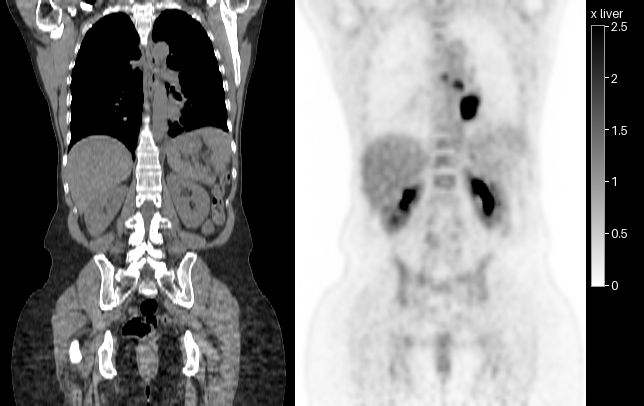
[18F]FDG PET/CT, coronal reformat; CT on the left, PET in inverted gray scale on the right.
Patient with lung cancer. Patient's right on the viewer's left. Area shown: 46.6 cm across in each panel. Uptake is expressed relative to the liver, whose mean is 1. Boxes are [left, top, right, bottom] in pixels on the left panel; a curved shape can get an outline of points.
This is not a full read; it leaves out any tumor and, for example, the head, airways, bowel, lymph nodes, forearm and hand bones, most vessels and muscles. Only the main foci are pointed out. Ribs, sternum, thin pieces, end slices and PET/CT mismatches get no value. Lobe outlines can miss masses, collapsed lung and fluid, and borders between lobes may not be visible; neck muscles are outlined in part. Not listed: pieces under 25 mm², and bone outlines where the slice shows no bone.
The plane lies in the back part of the trunk.
Left kidney, [167, 175, 209, 227], mean uptake 1.7 times the liver's. Right kidney, [85, 184, 127, 233], mean uptake 2.0 times the liver's. The liver is at [68, 137, 132, 214], here 1.0 times the whole liver's mean. The left lower lobe is at [169, 78, 228, 136], mean uptake 0.3 times the liver's. Right lower lobe, [69, 72, 142, 158], mean uptake 0.3 times the liver's. The left upper lobe is at [152, 9, 221, 80], mean uptake 0.2 times the liver's. Right upper lobe [70, 12, 139, 93]: mean uptake 0.2 times the liver's. Spleen [187, 128, 230, 171] and [167, 141, 206, 180] and [210, 175, 215, 180]: mean uptake 0.7 times the liver's. Stomach at [176, 134, 202, 155]. Aorta [152, 87, 166, 140] and [153, 44, 168, 58]: mean uptake 0.8 times the liver's. Pulmonary artery: [170, 72, 179, 86]. The left deep back muscles are at [163, 240, 182, 252]. Left gluteus maximus [206, 281, 239, 405]: mean uptake 0.2 times the liver's. The right gluteus maximus is at [54, 287, 80, 349], mean uptake 0.3 times the liver's. Left gluteus medius [193, 259, 210, 311]: mean uptake 0.3 times the liver's. The right gluteus medius is at [77, 262, 99, 314], mean uptake 0.3 times the liver's. The left psoas is at [163, 187, 175, 218]. Right psoas at [122, 184, 133, 218]. The left ilium is at [177, 253, 196, 308], mean uptake 0.8 times the liver's. The left hip bone is at [183, 331, 198, 377], mean uptake 0.6 times the liver's. The right ilium is at [94, 253, 116, 308], mean uptake 0.9 times the liver's. Right hip bone, [98, 331, 116, 377], mean uptake 0.6 times the liver's. Sacrum [115, 265, 138, 302] and [155, 269, 178, 302] and [139, 281, 156, 293]: mean uptake 0.8 times the liver's. Right clavicle at [81, 3, 91, 8]. Right femur: [70, 340, 80, 364]. Left humerus, [225, 0, 249, 15], mean uptake 0.2 times the liver's. The right humerus is at [36, 0, 61, 30], mean uptake 0.3 times the liver's. The left scapula is at outline 221,0 224,0 226,8 230,9 231,12 235,12 236,16 236,52 239,56 239,83 235,83 232,50 219,8 and [207, 0, 216, 5], mean uptake 0.7 times the liver's. Right scapula at [51, 22, 63, 40] and [69, 6, 74, 15]. Vertebrae (parts of 12 levels), [130, 0, 133, 2] and [133, 3, 151, 18] and [136, 19, 151, 30] and [139, 31, 148, 43] and [141, 128, 149, 133] and [138, 134, 156, 149] and [136, 153, 160, 168] and [136, 172, 161, 190] and [136, 194, 160, 205] and [126, 212, 143, 243] and [150, 212, 170, 243] and [128, 231, 134, 243] and [158, 234, 162, 243] and [131, 240, 160, 258] and [125, 250, 131, 261] and [133, 259, 145, 268] and [148, 259, 162, 271], mean uptake 1.0 times the liver's. Right ribs: [103, 3, 132, 15] and [130, 16, 133, 21] and [82, 25, 91, 33] and [75, 44, 79, 52] and [70, 62, 74, 68] and [67, 78, 70, 83] and [67, 94, 70, 105] and [67, 112, 70, 124] and [67, 131, 69, 143] and [63, 156, 66, 165] and [65, 184, 67, 193]. Left ribs at [152, 0, 179, 11] and [152, 16, 154, 21] and [192, 16, 200, 21] and [207, 31, 212, 40] and [215, 50, 220, 58] and [219, 66, 223, 74] and [223, 81, 227, 90] and [226, 100, 229, 111] and [227, 122, 231, 130] and [232, 141, 235, 152] and [232, 169, 235, 177] and [226, 200, 228, 205].
Increased uptake in or close to the left kidney lies at [176, 178, 199, 214]; peak above 2.5 times the liver's mean, the top of the scale. Increased uptake in or close to the right kidney lies at [104, 191, 120, 211]; peak above 2.5 times the liver's mean, the top of the scale.
There is a focus of increased uptake in the chest, left of the midline, next to the left lower lobe and the aorta (peak above 2.5 times the liver's mean, the top of the scale), at [166, 94, 184, 121]. Focal uptake in the chest, left of the midline, at [161, 81, 168, 90]: peak uptake 2.3 times the liver's mean. Focal uptake in the chest, near the midline, at [147, 75, 152, 80]: peak uptake 1.7 times the liver's mean.